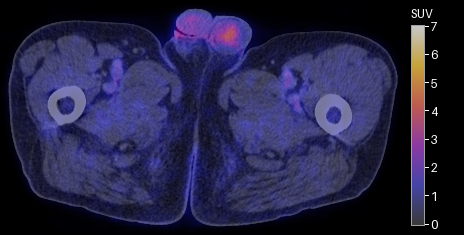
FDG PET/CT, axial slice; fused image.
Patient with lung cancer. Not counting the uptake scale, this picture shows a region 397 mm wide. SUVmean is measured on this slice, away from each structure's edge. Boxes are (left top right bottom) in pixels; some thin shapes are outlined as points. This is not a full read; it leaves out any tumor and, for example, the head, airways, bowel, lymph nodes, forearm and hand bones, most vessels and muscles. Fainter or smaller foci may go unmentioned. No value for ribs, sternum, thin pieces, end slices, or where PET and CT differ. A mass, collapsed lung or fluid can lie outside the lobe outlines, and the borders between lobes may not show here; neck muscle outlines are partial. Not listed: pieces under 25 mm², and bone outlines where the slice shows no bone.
Upper thighs.
Left gluteus maximus, (235 148 350 207), SUVmean 0.6. Right gluteus maximus, (44 140 143 201), SUVmean 0.7. The left femur is at (315 93 351 134), SUVmean 0.9. Right femur, (48 86 85 124), SUVmean 0.8.